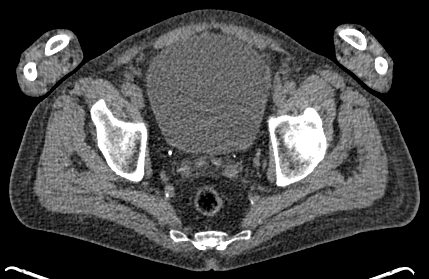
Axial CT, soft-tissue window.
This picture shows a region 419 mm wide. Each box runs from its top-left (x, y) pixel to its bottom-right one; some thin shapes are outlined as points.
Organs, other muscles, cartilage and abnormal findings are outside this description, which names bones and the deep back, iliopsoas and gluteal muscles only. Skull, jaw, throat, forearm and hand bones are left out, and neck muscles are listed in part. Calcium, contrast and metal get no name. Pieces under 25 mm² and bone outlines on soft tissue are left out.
Pelvis.
Labeled structures:
Left iliac bone and acetabulum: (269, 107) to (326, 185)
Right iliac bone: (90, 101) to (146, 180)
Sacrum: (170, 231) to (249, 250)
Left gluteus maximus: outline (383, 175) (382, 191) (365, 205) (320, 214) (272, 239) (259, 240) (256, 237) (267, 223) (315, 195) (365, 186)
Right gluteus maximus: outline (42, 177) (62, 191) (114, 201) (146, 215) (163, 229) (168, 242) (153, 242) (132, 228) (100, 217) (46, 207) (39, 196)
Left gluteus medius: (318, 117) to (383, 188)
Right gluteus medius: (41, 115) to (88, 191)
Left gluteus minimus: outline (344, 109) (349, 109) (354, 117) (348, 154) (334, 170) (320, 179) (310, 180) (338, 136)
Right gluteus minimus: outline (72, 107) (80, 114) (86, 139) (105, 161) (111, 174) (92, 170) (72, 150) (67, 134) (67, 114)
Left iliopsoas muscle: (281, 77) to (332, 111)
Right iliopsoas muscle: (84, 80) to (137, 122)